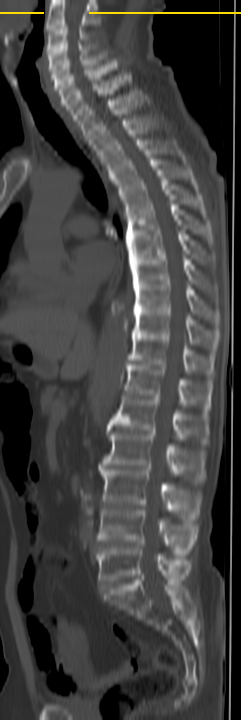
The yellow line on this side view shows where the following axial slice lies.
Level: C2.
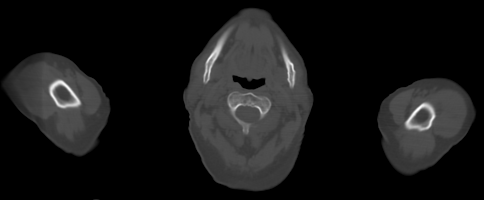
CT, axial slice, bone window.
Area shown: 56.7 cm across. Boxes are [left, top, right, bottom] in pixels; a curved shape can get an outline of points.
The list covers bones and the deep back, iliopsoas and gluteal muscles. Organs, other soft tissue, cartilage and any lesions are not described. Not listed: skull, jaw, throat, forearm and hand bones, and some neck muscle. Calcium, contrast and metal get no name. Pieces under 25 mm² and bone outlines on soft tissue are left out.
C2 vertebra: [227, 92, 270, 133]. The left humerus is at [404, 102, 434, 131]. Right humerus at [49, 79, 81, 109].